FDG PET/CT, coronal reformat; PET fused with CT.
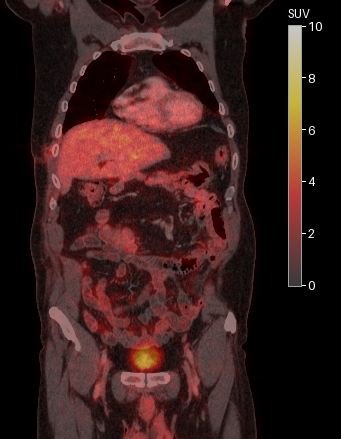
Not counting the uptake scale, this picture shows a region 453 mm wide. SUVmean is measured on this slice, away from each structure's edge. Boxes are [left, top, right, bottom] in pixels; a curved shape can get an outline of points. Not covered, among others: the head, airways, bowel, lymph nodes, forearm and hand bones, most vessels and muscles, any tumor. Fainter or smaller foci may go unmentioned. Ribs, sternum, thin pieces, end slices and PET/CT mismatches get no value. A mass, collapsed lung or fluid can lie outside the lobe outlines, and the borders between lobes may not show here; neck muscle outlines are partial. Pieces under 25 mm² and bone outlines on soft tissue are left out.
The plane lies in the front part of the trunk.
| Structure | Location | Uptake |
|---|---|---|
| bladder | [137, 354, 150, 368] | SUV up to 6.6 here |
| liver | [56, 118, 169, 194] | mean SUV 3.5 |
| middle lobe of the right lung | [62, 92, 114, 131] | mean SUV 0.6, well below the liver |
| upper lobe of the left lung | [153, 51, 218, 110] | mean SUV 0.5, well below the liver |
| upper lobe of the right lung | [73, 51, 130, 96] | mean SUV 0.5, well below the liver |
| stomach with its contents | [192, 161, 213, 184] | mean SUV 1.4, well below the liver |
| heart muscle | [157, 89, 202, 128] | mean SUV 2.1, below the liver |
| right atrium | [113, 88, 131, 119] | mean SUV 1.9, below the liver |
| left ventricle | [168, 94, 196, 121] | mean SUV 2.7, below the liver |
| right ventricle | [132, 77, 171, 132] | mean SUV 2.4, below the liver |
| left external iliac or femoral artery | [185, 348, 192, 362] | - |
| left femoral artery | [193, 375, 198, 383] | - |
| right femoral artery | [93, 383, 98, 397] | - |
| right external iliac or femoral artery | [101, 349, 106, 361] | - |
| left external iliac or femoral vein | [183, 360, 192, 386] | - |
| right external iliac or femoral vein | [101, 358, 110, 387] | - |
| portal or splenic vein | [101, 150, 112, 159] | - |
| right gluteus minimus | [54, 324, 62, 348] | - |
| left iliopsoas muscle | [195, 318, 223, 385] | mean SUV 0.7 |
| right iliopsoas muscle | [71, 322, 100, 394] | mean SUV 0.9 |
| left pubis | [146, 372, 169, 387] | mean SUV 1.6 |
| left iliac bone | [223, 311, 234, 331] | mean SUV 0.9 |
| right iliac bone | outline 52,306 55,306 63,313 69,321 79,345 78,350 74,348 74,343 66,338 56,319 50,316 49,309 | mean SUV 1.2 |
| right pubis | [120, 372, 144, 387] | mean SUV 1.9 |
| sternum | [120, 32, 162, 51] | - |
| right ribs | [110, 42, 114, 48] and [92, 51, 100, 58] and [80, 66, 86, 74] and [70, 81, 75, 91] and [61, 100, 67, 110] and [56, 124, 61, 136] and [52, 144, 57, 155] and [52, 173, 58, 186] and [50, 197, 55, 208] | - |
| left ribs | [168, 40, 172, 45] and [181, 49, 189, 55] and [196, 61, 202, 70] and [209, 81, 213, 90] and [219, 103, 223, 113] and [227, 124, 233, 136] and [233, 152, 236, 168] and [231, 186, 233, 191] | - |